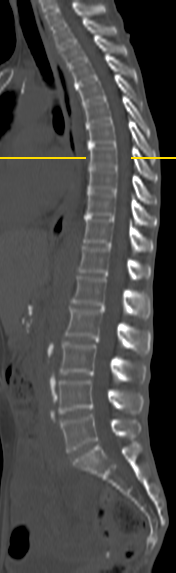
Sagittal CT along the spine; the yellow line, broken over the vertebra, marks the level of the next picture.
The slice is at T8.
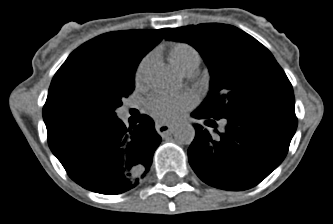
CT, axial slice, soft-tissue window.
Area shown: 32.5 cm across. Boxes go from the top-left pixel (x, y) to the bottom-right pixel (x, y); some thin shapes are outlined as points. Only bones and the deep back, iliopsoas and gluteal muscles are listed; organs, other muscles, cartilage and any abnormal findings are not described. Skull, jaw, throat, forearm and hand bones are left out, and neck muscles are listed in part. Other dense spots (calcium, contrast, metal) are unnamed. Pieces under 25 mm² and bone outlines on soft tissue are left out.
The part of T7 is at (169, 202) to (174, 210). T8 vertebra: (155, 143) to (185, 178) and (140, 183) to (199, 198). Left 4th rib at (241, 26) to (269, 49). The left 5th rib is at (286, 70) to (296, 85). Left 6th rib: (295, 102) to (303, 118). Left 7th rib at (289, 133) to (299, 153). Left 8th rib at (249, 168) to (279, 193). Right 4th rib at (49, 56) to (66, 75). Right 5th rib: (38, 91) to (46, 105). The right 6th rib is at (39, 122) to (46, 142). The right 7th rib is at (52, 156) to (66, 179). Right 8th rib: (90, 193) to (125, 201). Sternum: (151, 16) to (180, 28). Left deep back muscles: (176, 194) to (217, 210). The right deep back muscles are at (133, 194) to (166, 210).